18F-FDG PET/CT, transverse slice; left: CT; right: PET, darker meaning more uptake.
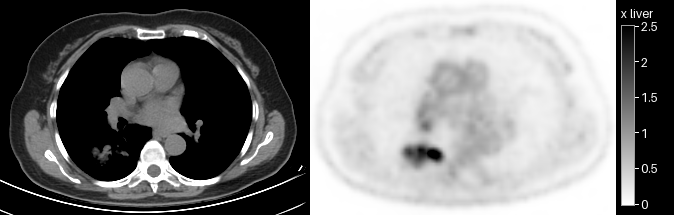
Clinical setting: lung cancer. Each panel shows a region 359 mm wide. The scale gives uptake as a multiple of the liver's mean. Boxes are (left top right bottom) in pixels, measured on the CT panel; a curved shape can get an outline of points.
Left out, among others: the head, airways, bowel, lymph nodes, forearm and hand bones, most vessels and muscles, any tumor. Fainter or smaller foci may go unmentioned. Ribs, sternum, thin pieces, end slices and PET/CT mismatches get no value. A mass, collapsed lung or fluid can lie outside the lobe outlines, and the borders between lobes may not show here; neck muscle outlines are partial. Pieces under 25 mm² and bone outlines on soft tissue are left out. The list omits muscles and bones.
Chest.
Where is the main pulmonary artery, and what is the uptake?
At (153 62 177 90); mean uptake 0.8 times the liver's.
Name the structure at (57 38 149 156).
Right upper lobe, mean uptake 0.2 times the liver's.
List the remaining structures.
Right middle lobe: (99 100 108 122)
Left lower lobe: (169 116 249 179); mean uptake 0.2 times the liver's
Pulmonary artery: (111 111 123 119)
Right lower lobe: (71 123 151 181); mean uptake 0.4 times the liver's
Left upper lobe: (148 37 252 122); mean uptake 0.2 times the liver's
Left atrium: (143 104 171 124)
Aorta: (122 65 152 95) and (164 134 185 155); mean uptake 0.8 times the liver's
A focus of increased uptake lies in the right lung field, in or next to the right lower lobe, at (94 145 132 163); peak over 2.5 x liver, where the scale ends.